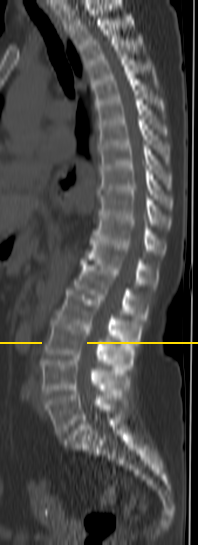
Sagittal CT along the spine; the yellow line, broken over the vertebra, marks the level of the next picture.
The line runs through the body of L3.
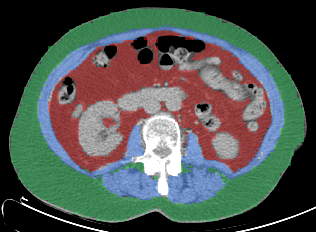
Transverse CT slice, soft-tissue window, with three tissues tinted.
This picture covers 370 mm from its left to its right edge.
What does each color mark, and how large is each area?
Red: visceral fat, 163 cm²
Green: subcutaneous fat, 235 cm²
Blue: skeletal muscle, 122 cm²